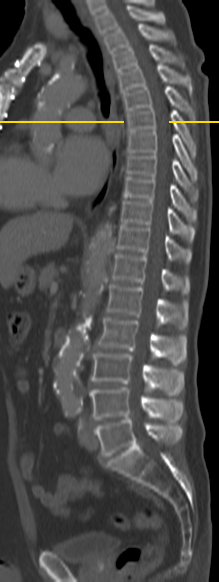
The yellow line on this side view shows where the following axial slice lies.
The slice is at T6.
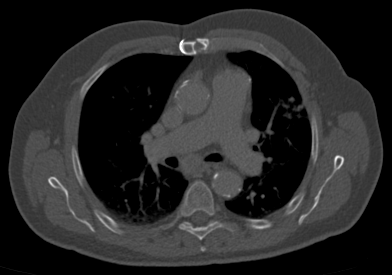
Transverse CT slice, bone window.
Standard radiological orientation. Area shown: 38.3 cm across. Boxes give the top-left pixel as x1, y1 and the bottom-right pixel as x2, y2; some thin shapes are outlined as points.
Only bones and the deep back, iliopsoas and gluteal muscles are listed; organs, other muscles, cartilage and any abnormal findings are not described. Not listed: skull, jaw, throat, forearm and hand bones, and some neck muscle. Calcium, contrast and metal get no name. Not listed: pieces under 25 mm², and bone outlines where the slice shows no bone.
Anatomy:
- T6 vertebra: x1=183 y1=182 x2=214 y2=215 and x1=178 y1=221 x2=236 y2=238
- Left 3rd rib: x1=260 y1=47 x2=283 y2=67
- Left 4th rib: x1=312 y1=119 x2=317 y2=164
- Left 5th rib: x1=284 y1=194 x2=302 y2=213
- Left 6th rib: x1=247 y1=219 x2=270 y2=227
- Right 4th rib: x1=80 y1=65 x2=106 y2=99
- Right 5th rib: x1=72 y1=148 x2=83 y2=187
- Right 6th rib: x1=95 y1=210 x2=123 y2=233
- Sternum: x1=179 y1=38 x2=209 y2=55
- Left scapula: outline 336,155 343,157 342,165 322,188 316,205 299,223 299,218 313,205 319,189 332,172 333,160
- Right scapula: x1=48 y1=176 x2=93 y2=230
- Left deep back muscles: x1=207 y1=230 x2=240 y2=249
- Right deep back muscles: x1=160 y1=231 x2=196 y2=250